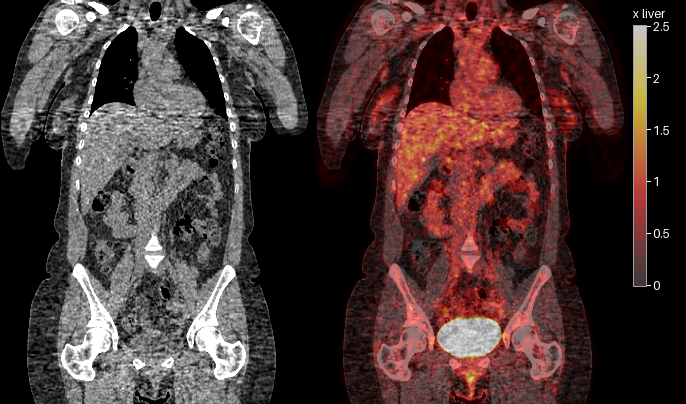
FDG PET/CT, coronal reformat; left: CT; right: fused PET/CT.
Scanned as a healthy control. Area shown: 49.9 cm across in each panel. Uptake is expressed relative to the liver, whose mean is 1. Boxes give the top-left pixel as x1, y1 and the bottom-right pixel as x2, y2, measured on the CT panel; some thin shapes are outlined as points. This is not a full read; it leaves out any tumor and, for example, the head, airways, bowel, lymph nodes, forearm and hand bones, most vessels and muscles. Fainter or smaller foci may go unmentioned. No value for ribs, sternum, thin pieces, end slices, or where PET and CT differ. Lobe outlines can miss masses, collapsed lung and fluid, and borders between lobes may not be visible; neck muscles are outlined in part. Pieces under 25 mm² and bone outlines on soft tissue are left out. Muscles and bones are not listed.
The plane lies in the middle of the trunk.
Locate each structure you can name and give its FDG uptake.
On this slice:
- Bladder: x1=130 y1=335 x2=173 y2=349; peak above the display maximum of 2.5 x liver
- Gallbladder: x1=119 y1=160 x2=123 y2=163
- Liver: x1=80 y1=104 x2=191 y2=216; here 1.0 times the whole liver's mean
- Lower lobe of the left lung: x1=213 y1=110 x2=226 y2=120
- Lower lobe of the right lung: x1=90 y1=110 x2=94 y2=115
- Middle lobe of the right lung: x1=91 y1=73 x2=137 y2=109; about 0.2 x liver
- Upper lobe of the left lung: x1=175 y1=29 x2=224 y2=109; about 0.2 x liver
- Upper lobe of the right lung: x1=99 y1=28 x2=137 y2=74; about 0.2 x liver
- Pancreas: x1=129 y1=160 x2=156 y2=197 and x1=166 y1=155 x2=178 y2=169; about 0.6 x liver
- Stomach with its contents: x1=177 y1=129 x2=201 y2=148; about 0.7 x liver
- Heart muscle: outline 174,82 192,85 203,94 205,109 198,118 181,119 173,118 169,115 164,103 164,94 170,101 171,106 183,116 194,116 202,106 200,97 195,91 189,88 176,90 172,85; about 0.6 x liver
- Right atrium: x1=133 y1=72 x2=158 y2=112; about 0.9 x liver
- Left ventricle: x1=164 y1=85 x2=201 y2=115; about 0.8 x liver
- Right ventricle: x1=154 y1=94 x2=170 y2=118; about 0.8 x liver
- Aorta: x1=142 y1=34 x2=167 y2=91 and x1=151 y1=196 x2=160 y2=232; about 0.8 x liver
- Left iliac artery: outline 165,258 168,259 175,272 178,289 177,284 174,282 171,275 169,274 167,266 164,262
- Right iliac artery: x1=129 y1=275 x2=135 y2=292
- Left iliac vein: x1=155 y1=262 x2=165 y2=273 and x1=182 y1=303 x2=189 y2=318
- Right iliac vein: x1=136 y1=252 x2=145 y2=276 and x1=120 y1=302 x2=125 y2=315
- Portal or splenic vein: x1=128 y1=142 x2=137 y2=153 and x1=166 y1=162 x2=167 y2=166
- Pulmonary trunk: x1=162 y1=56 x2=178 y2=78; about 1.0 x liver
Increased uptake in or close to the bladder lies at x1=121 y1=318 x2=184 y2=356; peak above the display maximum of 2.5 x liver. The bladder's uptake reaches beyond its CT outline.